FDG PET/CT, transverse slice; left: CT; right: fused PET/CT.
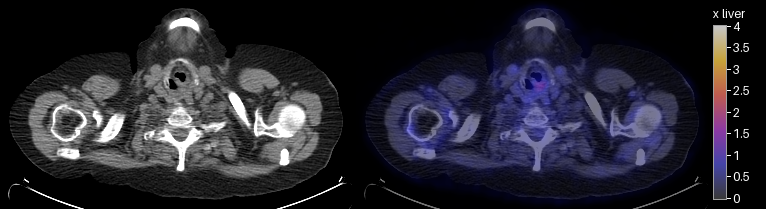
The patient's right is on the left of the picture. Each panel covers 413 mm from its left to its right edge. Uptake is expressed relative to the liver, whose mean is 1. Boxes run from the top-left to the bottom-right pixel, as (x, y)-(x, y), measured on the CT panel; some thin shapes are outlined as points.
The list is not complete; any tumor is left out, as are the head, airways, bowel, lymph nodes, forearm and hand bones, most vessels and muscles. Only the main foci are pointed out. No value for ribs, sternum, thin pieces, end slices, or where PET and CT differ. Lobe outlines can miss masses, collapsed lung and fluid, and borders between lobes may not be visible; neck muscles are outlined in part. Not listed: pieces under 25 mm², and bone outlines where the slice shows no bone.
Lower neck and top of the chest.
Left deep back muscles, (188, 142)-(207, 164), mean uptake 0.3 times the liver's. Right deep back muscles, (152, 142)-(175, 162), mean uptake 0.4 times the liver's. The left clavicle is at outline (231, 94) (235, 95) (243, 106) (250, 124) (249, 127) (244, 123) (236, 110) (230, 98). Right clavicle at (95, 117)-(121, 142). Left humerus (277, 104)-(305, 135): mean uptake 0.3 times the liver's. Right humerus (52, 104)-(85, 141): mean uptake 0.2 times the liver's. Left scapula, (253, 115)-(289, 138) and (280, 149)-(289, 164), mean uptake 0.4 times the liver's. Right scapula at (59, 145)-(78, 157) and (94, 112)-(100, 122). Vertebrae (parts of two levels), (167, 109)-(191, 126) and outline (186, 126) (192, 126) (204, 133) (185, 149) (183, 168) (178, 170) (180, 155) (177, 148) (168, 141) (152, 140) (150, 137) (153, 133) (165, 130) (175, 141) (182, 142) (190, 132), mean uptake 0.5 times the liver's. Right rib at (144, 132)-(152, 138). Left rib at (205, 123)-(224, 131).